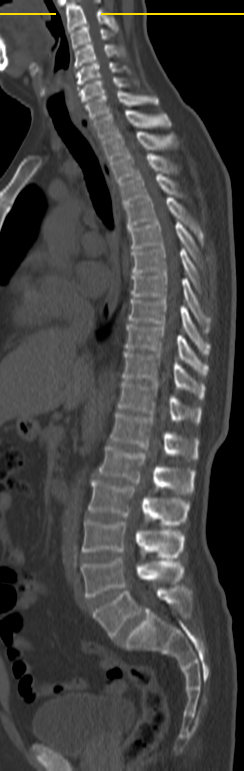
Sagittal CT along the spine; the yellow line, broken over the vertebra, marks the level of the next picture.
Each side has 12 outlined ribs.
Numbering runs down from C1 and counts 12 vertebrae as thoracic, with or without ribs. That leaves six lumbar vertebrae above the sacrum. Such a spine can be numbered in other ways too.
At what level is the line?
The slice is at C2.
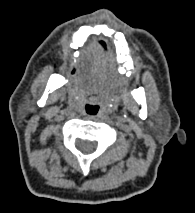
Axial CT, soft-tissue window.
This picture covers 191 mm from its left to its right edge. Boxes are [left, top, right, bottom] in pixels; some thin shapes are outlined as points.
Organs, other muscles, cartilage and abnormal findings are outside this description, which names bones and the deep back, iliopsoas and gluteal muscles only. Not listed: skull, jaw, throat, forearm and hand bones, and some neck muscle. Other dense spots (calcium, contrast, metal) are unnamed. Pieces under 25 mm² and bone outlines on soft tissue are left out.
Anatomy:
- C2 vertebra: [64, 120, 114, 175]